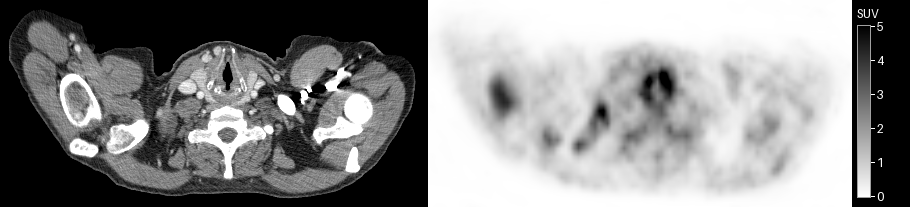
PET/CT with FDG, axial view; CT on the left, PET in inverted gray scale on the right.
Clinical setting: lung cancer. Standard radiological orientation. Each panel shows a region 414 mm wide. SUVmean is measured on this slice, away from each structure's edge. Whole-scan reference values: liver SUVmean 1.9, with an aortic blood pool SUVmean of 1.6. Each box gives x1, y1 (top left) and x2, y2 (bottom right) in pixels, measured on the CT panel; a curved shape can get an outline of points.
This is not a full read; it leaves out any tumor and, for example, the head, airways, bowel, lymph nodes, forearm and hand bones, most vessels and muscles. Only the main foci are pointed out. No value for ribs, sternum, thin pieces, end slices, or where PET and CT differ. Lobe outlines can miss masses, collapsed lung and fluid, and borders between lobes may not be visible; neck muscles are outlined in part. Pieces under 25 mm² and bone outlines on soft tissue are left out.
The slice passes through the lower neck.
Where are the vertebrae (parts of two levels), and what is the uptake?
At x1=210 y1=107 x2=242 y2=118 and outline 240,119 245,121 246,129 260,127 265,137 249,138 234,149 229,158 231,177 226,177 223,150 206,140 190,142 189,133 208,129 210,121 228,124; SUVmean about 2.7.
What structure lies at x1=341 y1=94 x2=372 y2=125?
Left humerus, SUVmean about 0.8.
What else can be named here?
Left deep back muscles (part): x1=235 y1=144 x2=263 y2=172; SUVmean about 1.3
Right deep back muscles (part): x1=190 y1=146 x2=220 y2=171; SUVmean about 1.3
Right scapula: x1=71 y1=136 x2=96 y2=157; SUVmean about 0.8
Left rib: x1=264 y1=125 x2=272 y2=132
Right humerus: x1=60 y1=74 x2=104 y2=131; SUVmean about 2.2 away from the focus
Left scapula: x1=314 y1=113 x2=365 y2=141 and x1=346 y1=146 x2=358 y2=172; SUVmean about 1.9
Right clavicle: x1=109 y1=119 x2=150 y2=151; SUVmean about 2.0
Left clavicle: x1=278 y1=95 x2=294 y2=114
Right thyroid lobe: x1=192 y1=75 x2=207 y2=93
Left thyroid lobe: x1=248 y1=74 x2=255 y2=91
Focal uptake in the lower neck, near the midline, next to the spine, at x1=209 y1=65 x2=249 y2=109: peak over SUV 5, where the scale ends. Focal uptake in the lower neck, far right of the midline, at x1=162 y1=101 x2=181 y2=133: peak over SUV 5, where the scale ends. Focal uptake in the right humerus, at x1=69 y1=89 x2=79 y2=104: peak SUV 4.3 in this picture. There is a focus of increased uptake in the lower neck, far right of the midline (peak SUV 3.7 in this picture), at x1=147 y1=140 x2=158 y2=150. There is a focus of increased uptake in the lower neck, near the midline, next to the spine (peak SUV 3.0 in this picture), at x1=226 y1=115 x2=237 y2=120. At the edge of a vertebra, degenerative change or muscle can take up FDG; infection, inflammation or a tumor can look the same.